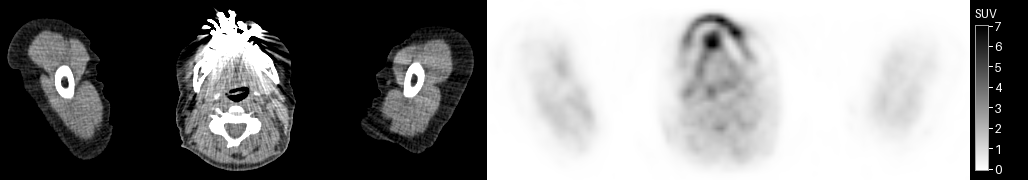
FDG PET/CT, transverse slice; left: CT; right: PET, darker meaning more uptake.
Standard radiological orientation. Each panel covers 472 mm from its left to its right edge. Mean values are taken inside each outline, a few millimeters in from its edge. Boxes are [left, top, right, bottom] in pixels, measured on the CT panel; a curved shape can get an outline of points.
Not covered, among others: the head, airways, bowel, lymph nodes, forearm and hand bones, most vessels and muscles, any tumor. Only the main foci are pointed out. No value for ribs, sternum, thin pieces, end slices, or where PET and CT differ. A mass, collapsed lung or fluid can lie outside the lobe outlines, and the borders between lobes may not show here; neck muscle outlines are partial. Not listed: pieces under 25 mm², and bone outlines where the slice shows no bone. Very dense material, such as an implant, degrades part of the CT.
Level of the middle cervical spine.
| Structure | Location | Uptake |
|---|---|---|
| left humerus | [403, 63, 423, 98] | mean SUV 0.9 |
| right humerus | [55, 66, 74, 100] | mean SUV 0.9 |
| cervical vertebrae (parts of two levels) | [229, 105, 243, 112] and outline 216,108 235,117 249,114 260,122 260,126 257,132 244,136 235,146 227,146 229,141 226,137 213,132 210,127 212,116 223,116 | - |
Increased uptake at the level of the middle of the neck, over 4 cm in front of the spine, near the midline covers [196, 14, 257, 78] (peak above the display maximum of SUV 7). There is a focus of increased uptake at the level of the middle of the neck, right of the midline, in front of the spine (SUV up to 3.9 here), at [219, 85, 230, 97]. A focus of increased uptake lies at the level of the middle of the neck, near the midline, in front of the spine, at [233, 80, 247, 88]; SUV up to 3.3 here. Focal uptake at the level of the middle of the neck, right of the midline, in front of the spine, at [199, 88, 205, 95]: SUV up to 3.3 here.